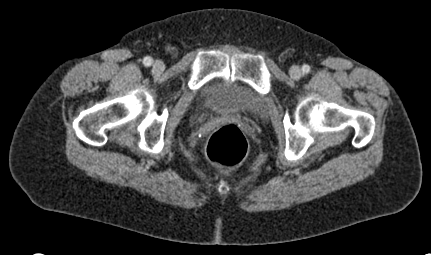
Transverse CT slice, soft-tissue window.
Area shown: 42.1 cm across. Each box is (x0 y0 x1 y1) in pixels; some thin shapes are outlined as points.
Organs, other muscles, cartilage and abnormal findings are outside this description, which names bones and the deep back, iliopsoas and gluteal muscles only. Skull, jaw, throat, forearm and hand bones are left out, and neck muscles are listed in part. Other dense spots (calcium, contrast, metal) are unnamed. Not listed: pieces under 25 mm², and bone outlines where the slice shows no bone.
The slice passes through the pelvis.
[{"structure": "left pubic bone", "location": "(232 55 269 94)"}, {"structure": "left acetabulum and ischium", "location": "(284 115 312 160)"}, {"structure": "right pubic bone", "location": "(189 51 228 89)"}, {"structure": "right acetabulum and ischium", "location": "(138 108 168 152)"}, {"structure": "coccyx or lowest sacrum", "location": "(219 182 228 192)"}, {"structure": "left femur", "location": "(295 97 374 146)"}, {"structure": "right femur", "location": "(73 89 153 145)"}, {"structure": "left gluteus maximus", "location": "(245 145 380 211)"}, {"structure": "right gluteus maximus", "location": "(70 145 198 206)"}, {"structure": "left iliopsoas", "location": "(310 71 343 100)"}, {"structure": "right iliopsoas", "location": "(110 64 141 89)"}]